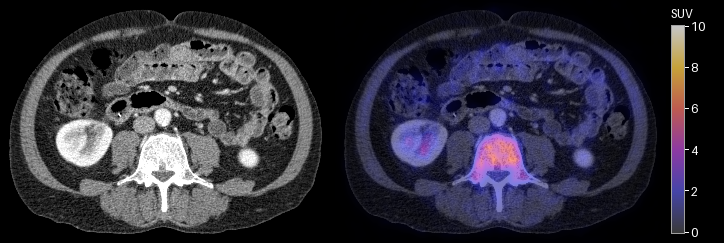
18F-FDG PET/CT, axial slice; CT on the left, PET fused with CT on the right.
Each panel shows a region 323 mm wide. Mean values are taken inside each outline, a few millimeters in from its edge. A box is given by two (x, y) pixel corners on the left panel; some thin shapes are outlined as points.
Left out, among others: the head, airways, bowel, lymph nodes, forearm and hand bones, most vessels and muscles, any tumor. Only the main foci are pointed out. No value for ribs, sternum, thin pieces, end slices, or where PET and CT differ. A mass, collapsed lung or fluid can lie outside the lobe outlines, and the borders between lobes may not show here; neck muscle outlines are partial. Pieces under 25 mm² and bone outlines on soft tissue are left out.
Abdomen.
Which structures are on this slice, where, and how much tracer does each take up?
| Structure | Location | Uptake |
|---|---|---|
| left kidney | (238, 147)-(258, 168) | - |
| right kidney | (56, 120)-(112, 166) | SUVmean 2.0 |
| aorta | (155, 107)-(170, 125) | SUVmean 1.6 |
| inferior vena cava | (133, 117)-(154, 133) | SUVmean 0.9 |
| left deep back muscles | (170, 186)-(224, 223) | SUVmean 0.8 |
| right deep back muscles | (102, 186)-(160, 223) | SUVmean 0.8 |
| left psoas | (187, 134)-(217, 173) | SUVmean 0.7 |
| right psoas | (111, 132)-(138, 168) | SUVmean 0.6 |
| vertebra | outline (161, 134) (178, 138) (190, 171) (212, 184) (190, 182) (178, 185) (173, 180) (166, 187) (166, 210) (162, 210) (161, 189) (157, 182) (147, 186) (134, 179) (118, 183) (135, 173) (148, 138) | SUVmean 4.7 |